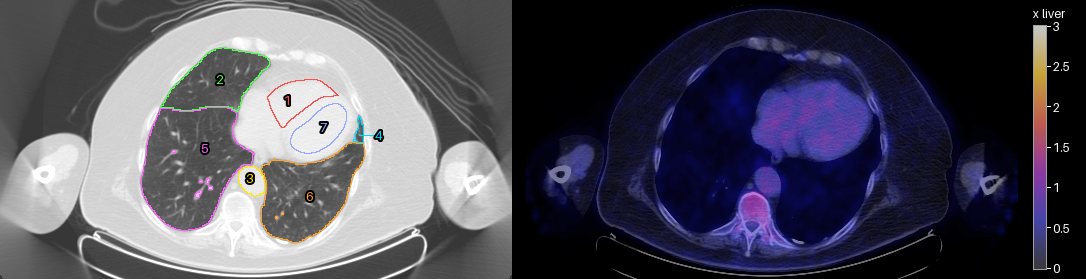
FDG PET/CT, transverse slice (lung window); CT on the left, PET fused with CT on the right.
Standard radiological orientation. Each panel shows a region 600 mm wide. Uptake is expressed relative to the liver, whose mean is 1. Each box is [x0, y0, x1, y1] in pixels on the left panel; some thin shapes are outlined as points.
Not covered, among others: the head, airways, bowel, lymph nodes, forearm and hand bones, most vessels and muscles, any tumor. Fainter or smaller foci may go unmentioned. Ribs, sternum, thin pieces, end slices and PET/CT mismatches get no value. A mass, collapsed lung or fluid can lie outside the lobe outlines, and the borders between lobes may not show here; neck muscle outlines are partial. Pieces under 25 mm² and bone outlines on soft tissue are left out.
The slice passes through the chest.
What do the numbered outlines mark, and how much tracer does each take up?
1: right ventricle, mean uptake 0.7 times the liver's
2: right middle lobe, mean uptake 0.2 times the liver's
3: aorta, mean uptake 0.8 times the liver's
4: left upper lobe
5: right lower lobe, mean uptake 0.2 times the liver's
6: left lower lobe, mean uptake 0.3 times the liver's
7: left ventricle, mean uptake 0.8 times the liver's
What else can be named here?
Myocardium: outline 334,96 344,99 353,115 350,132 342,145 331,155 316,161 304,162 291,157 284,146 284,128 314,102; mean uptake 0.6 times the liver's
Right atrium: [243, 94, 280, 145]; mean uptake 0.8 times the liver's
Inferior vena cava: outline 239,125 244,125 247,141 252,146 259,147 263,145 263,147 251,148 242,145 238,141 236,132 234,131
Left deep back muscles: [237, 239, 270, 256]; mean uptake 0.4 times the liver's
Right deep back muscles: [192, 236, 229, 248]; mean uptake 0.4 times the liver's
Left humerus: [464, 176, 484, 193]; mean uptake 0.2 times the liver's
Right humerus: [34, 165, 54, 182]; mean uptake 0.2 times the liver's
Vertebrae (parts of two levels): [215, 193, 254, 243] and [229, 232, 239, 249]
Right ribs: [172, 68, 185, 83] and [147, 108, 156, 128] and [139, 149, 143, 170] and [143, 206, 170, 233] and [198, 217, 221, 234]
Left ribs: [351, 97, 361, 112] and [364, 135, 370, 153] and [350, 174, 357, 196] and [308, 218, 340, 245] and [251, 222, 276, 247]